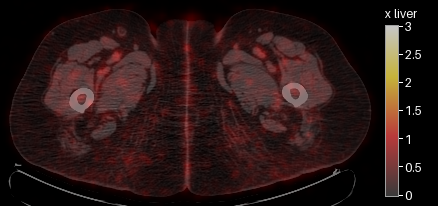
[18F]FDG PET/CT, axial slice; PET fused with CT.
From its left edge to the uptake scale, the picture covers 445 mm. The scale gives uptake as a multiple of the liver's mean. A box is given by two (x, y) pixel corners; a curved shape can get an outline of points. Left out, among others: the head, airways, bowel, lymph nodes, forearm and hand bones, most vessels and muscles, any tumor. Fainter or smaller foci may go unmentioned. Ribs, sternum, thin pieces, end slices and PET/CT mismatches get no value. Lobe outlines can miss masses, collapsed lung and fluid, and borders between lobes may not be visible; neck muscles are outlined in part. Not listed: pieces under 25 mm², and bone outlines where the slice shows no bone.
Level of the upper thighs, below the pelvic bones.
| Structure | Location | Uptake |
|---|---|---|
| left gluteus maximus | (300, 125)-(312, 142) | - |
| right gluteus maximus | (64, 135)-(81, 148) | - |
| left femur | (282, 82)-(307, 106) | about 0.3 x liver |
| right femur | (69, 87)-(93, 112) | about 0.4 x liver |